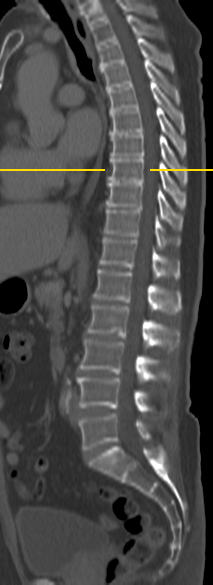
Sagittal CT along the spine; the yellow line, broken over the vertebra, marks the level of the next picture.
Level: T9.
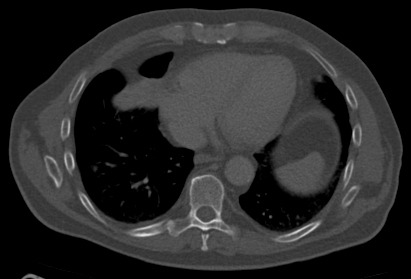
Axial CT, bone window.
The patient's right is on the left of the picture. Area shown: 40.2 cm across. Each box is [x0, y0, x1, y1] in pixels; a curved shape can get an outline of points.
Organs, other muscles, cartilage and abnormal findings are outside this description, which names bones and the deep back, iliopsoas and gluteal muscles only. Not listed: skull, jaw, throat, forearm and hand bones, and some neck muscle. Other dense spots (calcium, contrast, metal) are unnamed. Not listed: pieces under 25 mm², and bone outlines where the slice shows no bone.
| Structure | Location |
|---|---|
| part of T8 | [202, 234, 207, 249] |
| T9 vertebra | [170, 174, 238, 238] |
| sternum | [200, 30, 225, 42] |
| left scapula | [343, 186, 357, 205] |
| right scapula | [45, 156, 61, 185] |
| left deep back muscles | [210, 233, 264, 253] |
| right deep back muscles | [153, 230, 200, 249] |
| right ribs | [68, 76, 84, 103] and [60, 119, 69, 139] and [65, 151, 73, 175] and [79, 193, 106, 224] and [128, 221, 171, 236] |
| left ribs | [310, 51, 337, 76] and [345, 85, 357, 109] and [353, 124, 361, 146] and [344, 160, 352, 189] and outline 319,221 320,223 317,226 296,240 273,240 276,236 292,233 |